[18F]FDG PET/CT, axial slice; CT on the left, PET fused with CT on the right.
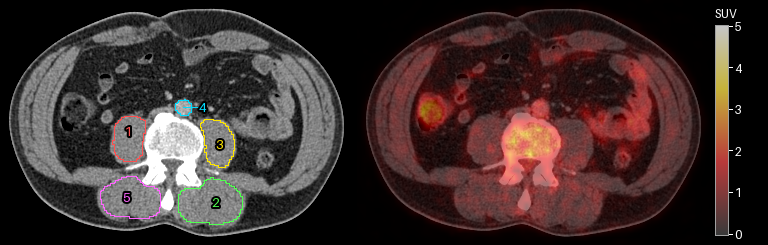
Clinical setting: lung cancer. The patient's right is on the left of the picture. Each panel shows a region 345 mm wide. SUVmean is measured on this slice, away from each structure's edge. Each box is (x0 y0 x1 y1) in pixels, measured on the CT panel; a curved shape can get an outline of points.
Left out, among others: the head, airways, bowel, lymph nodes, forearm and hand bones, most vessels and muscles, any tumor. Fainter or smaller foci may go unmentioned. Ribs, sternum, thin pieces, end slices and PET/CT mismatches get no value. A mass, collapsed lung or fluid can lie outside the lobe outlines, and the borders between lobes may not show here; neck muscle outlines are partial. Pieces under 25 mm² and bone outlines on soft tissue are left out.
Abdominal level.
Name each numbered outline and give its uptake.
1: right psoas, SUVmean 0.8
2: left deep back muscles, SUVmean 0.7
3: left psoas, SUVmean 0.7
4: aorta, SUVmean 1.6
5: right deep back muscles, SUVmean 0.7
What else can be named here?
Vertebrae (parts of two levels): (126 114 202 185) and (152 173 165 182) and (177 173 189 184) and (161 191 173 209); SUVmean 2.3